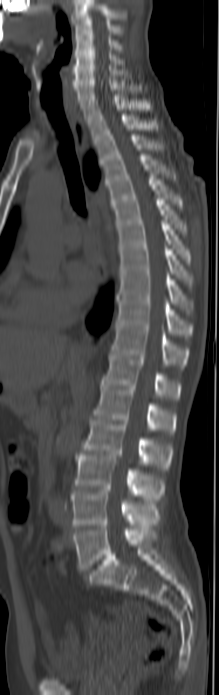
CT, side view through the middle of the spine, bone window.
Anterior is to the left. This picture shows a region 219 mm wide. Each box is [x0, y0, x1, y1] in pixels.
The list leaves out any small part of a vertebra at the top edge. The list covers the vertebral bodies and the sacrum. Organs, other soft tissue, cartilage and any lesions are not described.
The vertebral bodies shown are:
- C2: [71, 0, 94, 24] (cut by the top edge)
- C3: [75, 20, 92, 34]
- C4: [77, 35, 93, 49]
- C5: [76, 53, 94, 64]
- C6: [76, 65, 94, 79]
- C7: [77, 83, 94, 99]
- T1: [83, 100, 99, 119]
- T2: [89, 120, 108, 136]
- T3: [96, 139, 116, 159]
- T4: [103, 158, 127, 179]
- T5: [109, 180, 134, 199]
- T6: [116, 200, 140, 224]
- T7: [118, 225, 145, 244]
- T8: [121, 248, 148, 269]
- T9: [121, 275, 150, 299]
- T10: [117, 300, 150, 324]
- T11: [115, 330, 147, 354]
- T12: [105, 360, 141, 384]
- L1: [97, 390, 133, 419]
- L2: [88, 425, 124, 451]
- L3: [76, 455, 115, 484]
- L4: [73, 495, 107, 524]
- L5: [75, 530, 109, 569]
- Sacrum and coccyx: [89, 550, 191, 674]